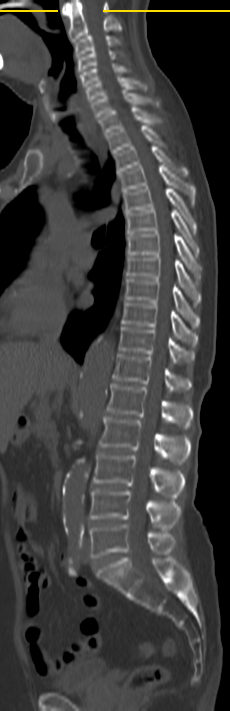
The yellow line on this side view shows where the following axial slice lies.
The line crosses the front arch of C1, the atlas.
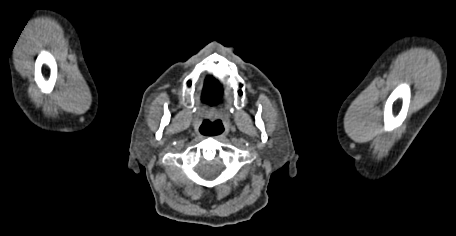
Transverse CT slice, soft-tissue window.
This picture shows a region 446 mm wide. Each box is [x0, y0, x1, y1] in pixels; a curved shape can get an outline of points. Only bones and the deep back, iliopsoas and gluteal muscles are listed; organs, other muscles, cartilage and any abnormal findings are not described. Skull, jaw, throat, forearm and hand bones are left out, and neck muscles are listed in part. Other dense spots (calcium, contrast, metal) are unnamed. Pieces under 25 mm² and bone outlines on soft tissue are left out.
C1 vertebra at outline 209,138 252,153 254,158 241,164 231,177 212,186 192,180 184,171 182,157 176,159 179,166 163,161 167,153 183,153. Part of C2: [203, 145, 214, 158]. Left humerus at [384, 84, 409, 132]. Right humerus: [35, 51, 56, 94].